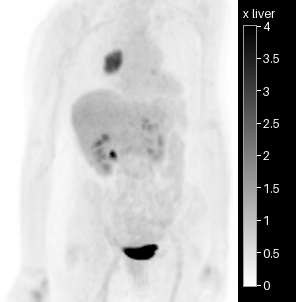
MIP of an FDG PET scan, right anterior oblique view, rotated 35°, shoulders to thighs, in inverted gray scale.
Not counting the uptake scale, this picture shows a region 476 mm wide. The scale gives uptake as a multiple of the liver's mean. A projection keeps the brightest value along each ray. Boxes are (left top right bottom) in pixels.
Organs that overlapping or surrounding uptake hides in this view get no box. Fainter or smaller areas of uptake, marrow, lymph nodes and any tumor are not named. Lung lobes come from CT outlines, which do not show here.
Liver (69 89 177 167): projected value about 1.0 x the liver's mean. The left kidney is at (134 114 169 167), peak uptake 1.8 times the liver's mean. Right kidney (86 126 118 177): peak above 4 times the liver's mean, the top of the scale. The urinary bladder is at (121 244 160 260), peak above 4 times the liver's mean, the top of the scale.
A focus of increased uptake lies in the right lung field, in or next to the right lower lobe, at (103 49 123 75); peak uptake 3.1 times the liver's mean.